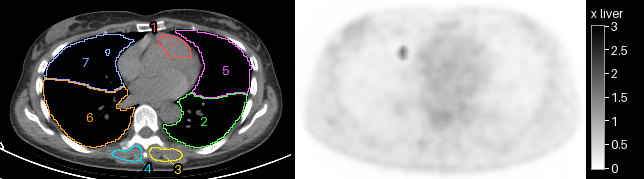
PET/CT with FDG, axial slice; left: CT; right: PET, darker meaning more uptake.
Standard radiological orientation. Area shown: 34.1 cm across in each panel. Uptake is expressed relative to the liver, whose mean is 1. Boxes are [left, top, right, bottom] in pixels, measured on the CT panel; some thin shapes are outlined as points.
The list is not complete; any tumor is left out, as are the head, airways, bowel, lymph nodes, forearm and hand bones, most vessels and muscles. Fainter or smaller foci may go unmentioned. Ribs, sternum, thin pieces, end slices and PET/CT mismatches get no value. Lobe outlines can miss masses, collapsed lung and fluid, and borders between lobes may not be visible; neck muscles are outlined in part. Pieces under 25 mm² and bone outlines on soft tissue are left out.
The slice passes through the chest.
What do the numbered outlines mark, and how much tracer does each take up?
1: right ventricle, mean uptake 0.6 times the liver's
2: left lower lobe, mean uptake 0.3 times the liver's
3: left deep back muscles, mean uptake 0.4 times the liver's
4: right deep back muscles, mean uptake 0.4 times the liver's
5: left upper lobe, mean uptake 0.2 times the liver's
6: right lower lobe, mean uptake 0.3 times the liver's
7: right middle lobe, mean uptake 0.2 times the liver's
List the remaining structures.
Right upper lobe: [117, 33, 142, 40]
Myocardium: [169, 58, 196, 84]
Left atrium: [130, 74, 181, 101]; mean uptake 0.8 times the liver's
Right atrium: [118, 45, 140, 78]; mean uptake 0.7 times the liver's
Left ventricle: [163, 61, 182, 79]
Aorta: [160, 103, 180, 124] and [143, 51, 160, 70]; mean uptake 0.8 times the liver's
Left scapula: [239, 105, 266, 132]
Right scapula: [25, 109, 52, 134]
Sternum: [136, 21, 163, 31]
Vertebra: [134, 105, 157, 131] and [121, 136, 163, 148]; mean uptake 1.0 times the liver's
Right ribs: [52, 45, 65, 56] and [38, 61, 46, 73] and [37, 79, 41, 94] and [41, 102, 49, 120] and [62, 136, 90, 152]
Left ribs: [231, 39, 244, 50] and [251, 58, 257, 70] and [250, 80, 255, 95] and [241, 101, 251, 122] and [197, 139, 225, 153]